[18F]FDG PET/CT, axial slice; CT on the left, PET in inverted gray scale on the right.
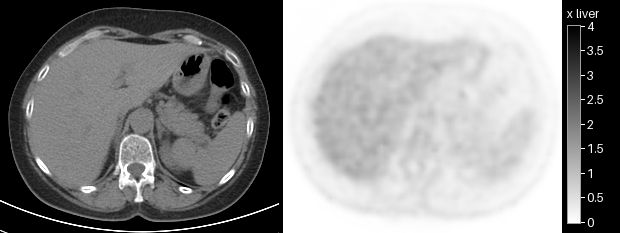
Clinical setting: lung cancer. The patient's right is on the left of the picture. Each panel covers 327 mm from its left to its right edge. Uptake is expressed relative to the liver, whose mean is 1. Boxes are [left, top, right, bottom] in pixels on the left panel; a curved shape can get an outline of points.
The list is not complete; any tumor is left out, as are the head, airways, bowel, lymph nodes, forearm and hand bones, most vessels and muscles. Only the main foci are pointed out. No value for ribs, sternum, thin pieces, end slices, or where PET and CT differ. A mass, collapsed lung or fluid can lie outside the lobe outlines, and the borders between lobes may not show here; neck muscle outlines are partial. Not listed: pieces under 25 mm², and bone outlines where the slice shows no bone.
Abdominal level.
Outlined structures:
Left adrenal gland: [157, 121, 166, 139]
Right adrenal gland: [116, 117, 123, 134]
Left kidney: [162, 145, 173, 164]
Liver: [31, 40, 197, 184]; mean uptake on this slice 1.0 times the whole liver's mean
Pancreas: [161, 100, 206, 141]; mean uptake 0.6 times the liver's
Spleen: [171, 112, 244, 185]; mean uptake 0.7 times the liver's
Stomach: [172, 51, 210, 95]; mean uptake 0.6 times the liver's
Aorta: [131, 112, 152, 132]; mean uptake 0.7 times the liver's
Inferior vena cava: [116, 105, 129, 117]
Portal and splenic vein: [115, 77, 124, 86]
Left deep back muscles: [144, 182, 190, 208]; mean uptake 0.3 times the liver's
Right deep back muscles: [82, 184, 131, 208]; mean uptake 0.4 times the liver's
Vertebrae (parts of two levels): [119, 134, 154, 188] and outline 142,179 149,179 150,182 144,184 140,188 142,200 136,201 136,189 125,182 127,180 133,180 138,183; mean uptake 0.8 times the liver's
Right ribs: [38, 66, 47, 80] and [26, 100, 32, 116] and [36, 157, 48, 173] and [81, 187, 95, 192]
Left ribs: [226, 51, 238, 65] and [242, 82, 249, 94] and [247, 120, 252, 135] and [220, 170, 234, 183] and [179, 187, 191, 192]